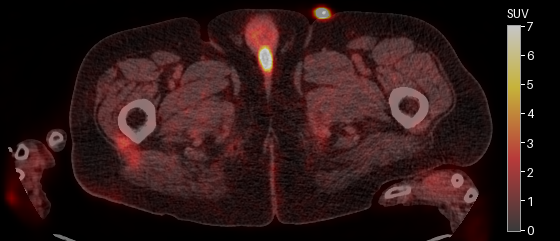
18F-FDG PET/CT, axial view; PET fused with CT.
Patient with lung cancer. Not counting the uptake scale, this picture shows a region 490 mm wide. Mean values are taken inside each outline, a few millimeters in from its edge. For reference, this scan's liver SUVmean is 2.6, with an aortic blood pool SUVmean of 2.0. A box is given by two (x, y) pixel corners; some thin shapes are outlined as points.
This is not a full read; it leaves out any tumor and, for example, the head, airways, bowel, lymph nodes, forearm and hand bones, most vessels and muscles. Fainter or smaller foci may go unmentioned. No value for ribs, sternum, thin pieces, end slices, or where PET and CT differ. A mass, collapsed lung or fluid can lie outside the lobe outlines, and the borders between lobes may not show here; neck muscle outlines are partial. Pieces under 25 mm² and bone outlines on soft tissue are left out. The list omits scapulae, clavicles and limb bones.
Level of the upper thighs, below the pelvic bones.
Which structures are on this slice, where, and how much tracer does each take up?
On this slice:
Left gluteus maximus: (320, 134)-(419, 186); SUVmean about 0.6
Right gluteus maximus: (121, 153)-(222, 196); SUVmean about 0.8
Focal uptake in the region below the hip bones, near the midline, at (258, 46)-(272, 70): peak over SUV 7, where the scale ends. Focal uptake in the left thigh, at (314, 8)-(330, 18): peak over SUV 7, where the scale ends.